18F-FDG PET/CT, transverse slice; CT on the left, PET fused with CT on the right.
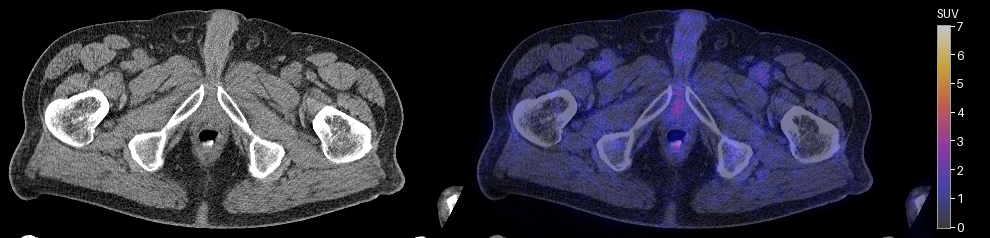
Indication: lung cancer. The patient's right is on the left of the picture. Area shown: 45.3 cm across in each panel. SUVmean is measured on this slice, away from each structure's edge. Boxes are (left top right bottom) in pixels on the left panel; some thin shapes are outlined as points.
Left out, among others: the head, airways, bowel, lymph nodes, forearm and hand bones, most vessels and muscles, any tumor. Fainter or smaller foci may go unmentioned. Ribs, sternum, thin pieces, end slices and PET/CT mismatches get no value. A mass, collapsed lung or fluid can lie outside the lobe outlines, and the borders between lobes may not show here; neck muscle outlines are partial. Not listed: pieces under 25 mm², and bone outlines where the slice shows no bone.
The slice passes through the pelvis.
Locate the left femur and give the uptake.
At (313 106 371 163); SUVmean about 0.5.
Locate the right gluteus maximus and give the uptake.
At (40 143 184 207); SUVmean about 0.6.
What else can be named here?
Left gluteus maximus: (226 165 378 211); SUVmean about 0.6
Left iliopsoas: (308 89 327 108); SUVmean about 0.8
Left inferior pubic (ischiopubic) ramus and ischium: outline 217,86 227,92 255,135 284,149 279,164 264,178 257,178 249,170 249,140 220,105; SUVmean about 1.0
Right iliopsoas: (98 72 122 93); SUVmean about 0.9
Right femur: (45 89 109 146); SUVmean about 0.5
Right ischium and pubic bone: outline 202,85 204,94 198,107 167,132 162,164 154,170 143,168 132,157 129,142 135,135 161,131 186,98; SUVmean about 0.9